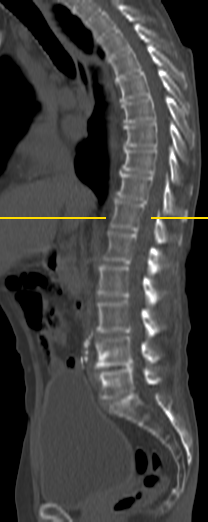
The yellow line on this side view shows where the following axial slice lies.
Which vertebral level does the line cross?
Level: T12.
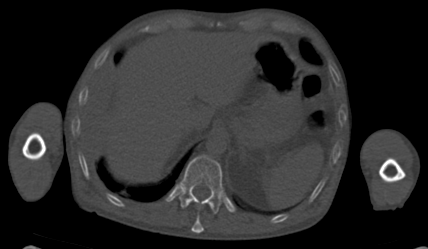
CT, axial slice, bone window.
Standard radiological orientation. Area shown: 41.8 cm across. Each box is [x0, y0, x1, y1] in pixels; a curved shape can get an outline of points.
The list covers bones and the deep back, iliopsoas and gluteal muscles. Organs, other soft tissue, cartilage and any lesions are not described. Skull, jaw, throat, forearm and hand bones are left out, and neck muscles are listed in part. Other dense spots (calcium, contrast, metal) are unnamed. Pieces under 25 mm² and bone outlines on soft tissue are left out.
Part of T11 at [192, 214, 203, 232]. T12 vertebra: [180, 156, 222, 213]. Left 7th rib at [329, 65, 339, 85]. Left 8th rib at [338, 106, 345, 127]. Left 9th rib at [332, 143, 340, 164]. Left 10th rib at [309, 180, 323, 202]. Left 11th rib: [270, 214, 286, 222]. Left 12th rib: [221, 194, 234, 211]. The right 7th rib is at [95, 51, 108, 68]. Right 8th rib at [79, 89, 86, 104]. Right 9th rib: [72, 117, 78, 136]. Right 10th rib: [79, 156, 88, 179]. Right 11th rib at [107, 194, 123, 205]. The right 12th rib is at [166, 184, 180, 201]. The left humerus is at [379, 157, 404, 182]. Right humerus at [22, 132, 45, 160]. Left deep back muscles at [204, 213, 260, 232]. Right deep back muscles: [141, 205, 191, 227].